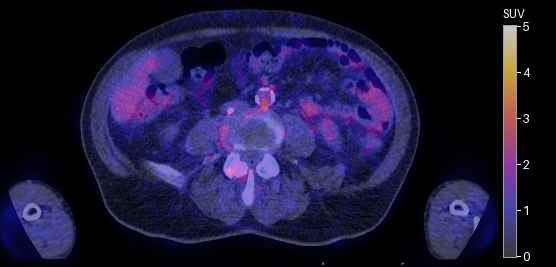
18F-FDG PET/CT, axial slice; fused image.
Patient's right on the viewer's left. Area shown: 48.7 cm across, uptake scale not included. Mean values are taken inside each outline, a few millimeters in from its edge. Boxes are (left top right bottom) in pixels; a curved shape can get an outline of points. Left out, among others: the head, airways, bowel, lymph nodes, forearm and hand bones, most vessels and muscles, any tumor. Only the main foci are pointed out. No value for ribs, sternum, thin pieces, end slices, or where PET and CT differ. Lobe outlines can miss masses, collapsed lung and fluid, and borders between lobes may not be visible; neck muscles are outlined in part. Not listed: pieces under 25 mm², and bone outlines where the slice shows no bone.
Level of the iliac crests.
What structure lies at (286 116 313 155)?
Left psoas, SUVmean 0.8.
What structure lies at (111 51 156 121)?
Liver, SUVmean 1.7.
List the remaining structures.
Right psoas: (185 117 217 153); SUVmean 0.8
Gallbladder: (154 50 181 83); SUVmean 0.9
Left kidney: (322 125 336 141)
Aorta: (255 88 274 104); SUVmean 1.8
Right deep back muscles: (194 171 242 220); SUVmean 0.7
Right kidney: (163 124 177 140)
Vertebrae (parts of two levels): (275 127 282 141) and (235 145 244 149) and (223 153 239 175) and (205 154 219 163) and (263 154 277 175) and (229 162 247 176) and (257 162 271 178) and (243 170 253 204); SUVmean 1.3
Left deep back muscles: (257 173 310 221); SUVmean 0.8
Right ilium: (145 161 184 186)